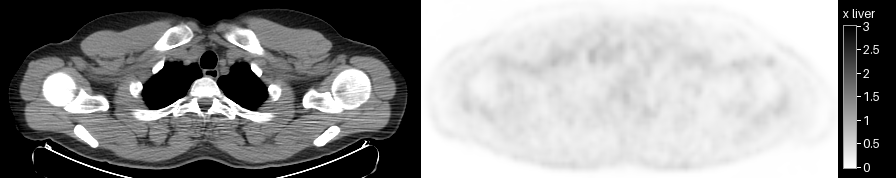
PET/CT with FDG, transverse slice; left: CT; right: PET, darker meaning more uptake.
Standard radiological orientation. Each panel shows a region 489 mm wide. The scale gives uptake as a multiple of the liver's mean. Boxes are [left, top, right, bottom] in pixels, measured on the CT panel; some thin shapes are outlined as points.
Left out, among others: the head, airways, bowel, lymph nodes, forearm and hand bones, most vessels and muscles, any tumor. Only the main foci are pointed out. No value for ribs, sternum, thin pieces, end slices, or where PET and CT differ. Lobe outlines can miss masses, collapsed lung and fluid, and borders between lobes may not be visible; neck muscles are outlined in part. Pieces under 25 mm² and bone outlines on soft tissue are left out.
Lower neck and top of the chest.
The left upper lobe is at [218, 62, 267, 110], mean uptake 0.3 times the liver's. Right upper lobe, [142, 62, 200, 109], mean uptake 0.2 times the liver's. Left deep back muscles, [209, 115, 236, 140], mean uptake 0.3 times the liver's. The right deep back muscles are at [172, 113, 199, 140], mean uptake 0.3 times the liver's. The left clavicle is at [228, 29, 263, 55], mean uptake 0.4 times the liver's. Right clavicle, [154, 27, 190, 51], mean uptake 0.4 times the liver's. Left humerus [330, 69, 370, 111]: mean uptake 0.2 times the liver's. The right humerus is at [42, 72, 79, 108], mean uptake 0.1 times the liver's. Left scapula [303, 89, 342, 112] and [315, 126, 340, 145]: mean uptake 0.3 times the liver's. The right scapula is at [64, 89, 108, 113] and [74, 124, 97, 146], mean uptake 0.4 times the liver's. Vertebrae (parts of two levels) at [191, 78, 218, 96] and [174, 98, 201, 116] and [208, 99, 234, 119]. Right ribs at [153, 61, 162, 73] and [130, 82, 141, 97] and outline 190,94 187,101 158,118 148,120 135,114 138,110 152,111 165,108. The left ribs are at [251, 64, 260, 75] and [268, 85, 280, 100] and outline 221,95 246,110 269,116 265,120 257,121 236,114 225,102 220,100.